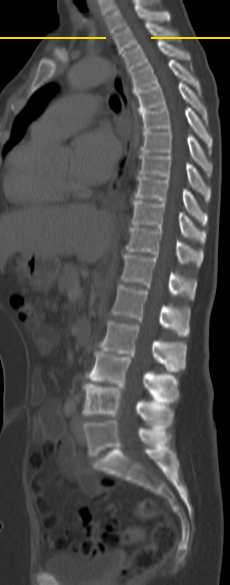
The yellow line on this side view shows where the following axial slice lies.
The line crosses the T2 vertebral body.
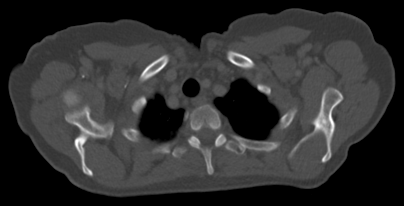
Axial CT, bone window.
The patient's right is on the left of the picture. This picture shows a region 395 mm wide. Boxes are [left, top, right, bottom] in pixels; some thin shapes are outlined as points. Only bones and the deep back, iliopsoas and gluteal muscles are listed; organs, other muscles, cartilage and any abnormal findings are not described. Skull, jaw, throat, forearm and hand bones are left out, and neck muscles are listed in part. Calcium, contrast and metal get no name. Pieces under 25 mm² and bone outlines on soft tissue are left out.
T2 vertebra: [189, 105, 219, 129] and [188, 139, 213, 174]. Part of T3: [216, 135, 244, 154] and [173, 147, 185, 155] and [189, 136, 199, 143]. Left 1st rib: [257, 85, 270, 94]. Left 2nd rib: [280, 110, 295, 128]. Left 3rd rib: [232, 136, 278, 151]. The right 1st rib is at [133, 98, 145, 114]. The right 2nd rib is at [123, 129, 139, 140]. The right 3rd rib is at [157, 146, 169, 152]. Left clavicle: [226, 51, 255, 69]. Right clavicle: outline 165,54 169,56 169,60 164,66 142,84 139,84 139,78 146,67. The right humerus is at [61, 89, 84, 110]. The left scapula is at outline 327,87 335,88 342,95 331,114 335,130 330,157 322,161 326,142 321,135 315,135 302,142 288,158 295,145 314,130 314,125 306,119 318,109 322,92. Right scapula: outline 83,104 88,106 96,121 103,123 112,119 114,122 109,136 90,139 85,144 85,162 91,175 83,171 74,146 79,131 65,119 66,111. The left deep back muscles are at [214, 150, 242, 171]. Right deep back muscles: [173, 149, 202, 171].